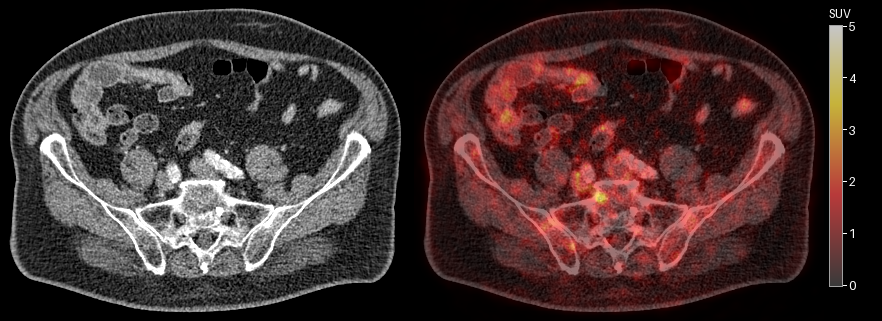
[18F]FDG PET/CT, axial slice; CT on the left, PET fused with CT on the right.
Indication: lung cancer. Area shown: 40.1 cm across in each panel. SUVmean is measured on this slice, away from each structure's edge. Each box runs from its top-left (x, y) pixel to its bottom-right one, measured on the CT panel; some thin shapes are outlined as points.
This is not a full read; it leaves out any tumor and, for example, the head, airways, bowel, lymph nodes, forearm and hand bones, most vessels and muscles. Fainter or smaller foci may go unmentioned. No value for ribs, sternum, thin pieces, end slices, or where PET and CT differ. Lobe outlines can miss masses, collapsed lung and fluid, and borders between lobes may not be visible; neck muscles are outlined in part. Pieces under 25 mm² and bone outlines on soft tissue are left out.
Pelvic level.
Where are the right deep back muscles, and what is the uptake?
At (168, 250) to (196, 277); SUVmean 0.7.
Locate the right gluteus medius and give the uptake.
Outline (44, 164) (104, 218) (124, 230) (127, 240) (112, 242) (88, 229) (58, 220) (44, 203) (41, 174); SUVmean 0.7.
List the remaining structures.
Left iliopsoas: (246, 142) to (342, 201); SUVmean 0.6
Right ilium: outline (53, 132) (62, 135) (72, 170) (85, 185) (109, 203) (131, 209) (155, 235) (165, 261) (162, 274) (147, 269) (123, 227) (94, 197) (66, 179) (43, 153) (41, 143); SUVmean 1.2
Left gluteus medius: outline (362, 162) (368, 167) (364, 198) (348, 220) (290, 242) (282, 240) (283, 232) (292, 223) (312, 204) (339, 189); SUVmean 0.7
Left gluteus maximus: (272, 238) to (333, 271); SUVmean 0.5
Right iliopsoas: (74, 150) to (156, 205); SUVmean 0.8
Right iliac artery: (166, 164) to (179, 181)
Left iliac artery: (205, 150) to (244, 178); SUVmean 1.4
Left ilium: outline (351, 131) (363, 135) (369, 145) (366, 157) (354, 171) (313, 199) (281, 229) (271, 253) (261, 265) (254, 269) (245, 268) (245, 247) (253, 232) (270, 219) (276, 207) (300, 203) (324, 187) (341, 163) (345, 141); SUVmean 1.3
Left iliac vein: (191, 158) to (217, 178); SUVmean 1.3
Sacrum: (135, 180) to (274, 269); SUVmean 1.1
Right iliac vein: (155, 172) to (173, 191); SUVmean 2.1
Left deep back muscles: (212, 250) to (240, 275); SUVmean 0.9
Right gluteus maximus: (72, 236) to (137, 275); SUVmean 0.5